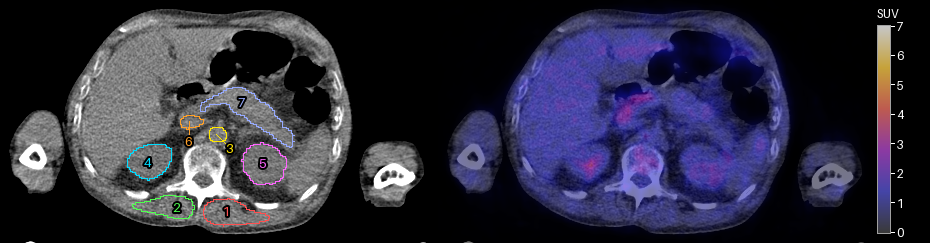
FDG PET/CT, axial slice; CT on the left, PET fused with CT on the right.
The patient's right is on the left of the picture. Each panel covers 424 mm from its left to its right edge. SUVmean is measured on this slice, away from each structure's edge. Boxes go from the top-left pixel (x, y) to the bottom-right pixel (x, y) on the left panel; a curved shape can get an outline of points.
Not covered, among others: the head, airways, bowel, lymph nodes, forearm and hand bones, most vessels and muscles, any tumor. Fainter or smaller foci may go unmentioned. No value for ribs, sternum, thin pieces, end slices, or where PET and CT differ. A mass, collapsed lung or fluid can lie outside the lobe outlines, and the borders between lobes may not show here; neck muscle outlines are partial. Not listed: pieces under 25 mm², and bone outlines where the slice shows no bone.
Abdominal level.
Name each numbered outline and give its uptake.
1: left deep back muscles, SUVmean about 0.8
2: right deep back muscles, SUVmean about 0.8
3: aorta, SUVmean about 1.3, similar to the liver
4: right kidney, SUVmean about 1.9, above the liver
5: left kidney, SUVmean about 1.6, similar to the liver
6: inferior vena cava, SUVmean about 1.8, above the liver
7: pancreas, SUVmean about 1.3, similar to the liver
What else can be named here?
Left adrenal gland: (238, 127) to (257, 137)
Liver: (84, 27) to (237, 175); SUVmean about 1.4
Spleen: (286, 130) to (329, 192); SUVmean about 1.2, similar to the liver
Stomach: (207, 28) to (289, 87); SUVmean about 0.5, well below the liver
Left humerus: (374, 163) to (414, 188); SUVmean about 0.3
Right humerus: (20, 144) to (46, 169); SUVmean about 0.5
Vertebra: outline (201, 144) (211, 145) (225, 156) (220, 184) (237, 197) (206, 195) (198, 208) (198, 198) (186, 189) (167, 191) (169, 185) (179, 184) (186, 178) (184, 156) (187, 150); SUVmean about 1.8
Right ribs: (75, 105) to (80, 123) and (84, 158) to (94, 172) and (126, 190) to (148, 197)
Left ribs: (333, 73) to (340, 87) and (335, 108) to (342, 126) and (332, 138) to (340, 158) and (301, 184) to (317, 200) and (256, 202) to (279, 208)